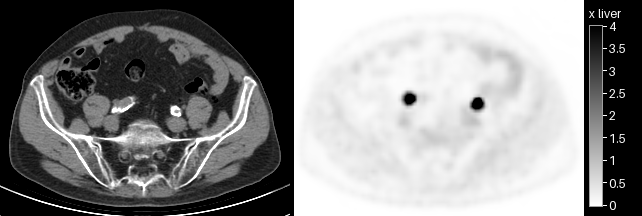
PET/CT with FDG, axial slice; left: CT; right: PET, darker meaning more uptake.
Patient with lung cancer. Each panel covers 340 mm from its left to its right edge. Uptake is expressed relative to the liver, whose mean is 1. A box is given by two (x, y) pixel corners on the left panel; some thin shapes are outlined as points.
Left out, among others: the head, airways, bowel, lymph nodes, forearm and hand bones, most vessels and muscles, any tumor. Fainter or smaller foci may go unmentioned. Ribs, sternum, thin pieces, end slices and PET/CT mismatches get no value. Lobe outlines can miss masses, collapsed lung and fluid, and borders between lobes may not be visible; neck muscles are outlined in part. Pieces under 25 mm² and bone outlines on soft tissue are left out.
Pelvis.
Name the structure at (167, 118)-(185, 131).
Left iliac vein.
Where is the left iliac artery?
At (170, 106)-(180, 115).
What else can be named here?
Left iliacus: outline (240, 90) (238, 108) (231, 121) (214, 134) (203, 134) (203, 130) (209, 128) (220, 114) (232, 113); mean uptake 0.4 times the liver's
Left psoas: (185, 97)-(210, 127); mean uptake 0.3 times the liver's
Left deep back muscles: (149, 184)-(170, 196)
Right iliac vein: (104, 115)-(118, 130)
Right ilium: outline (36, 76) (42, 76) (43, 91) (56, 123) (70, 133) (92, 138) (91, 142) (106, 173) (104, 184) (89, 173) (70, 143) (42, 119) (37, 95) (30, 85); mean uptake 0.4 times the liver's
Right deep back muscles: (115, 185)-(138, 196)
Left ilium: outline (245, 77) (251, 78) (256, 85) (249, 99) (243, 125) (221, 140) (211, 150) (196, 176) (181, 185) (179, 172) (195, 140) (221, 132) (235, 119) (242, 101); mean uptake 0.6 times the liver's
Left gluteus minimus: outline (253, 99) (254, 111) (250, 124) (239, 135) (225, 141) (227, 137) (245, 124)
Right iliopsoas: (68, 96)-(108, 133) and (48, 98)-(64, 125); mean uptake 0.3 times the liver's
Left gluteus medius: outline (259, 103) (264, 107) (267, 116) (263, 138) (245, 155) (210, 172) (204, 172) (203, 168) (209, 158) (251, 124); mean uptake 0.4 times the liver's
Right gluteus medius: outline (23, 107) (27, 108) (35, 123) (44, 132) (73, 152) (79, 161) (78, 168) (71, 168) (44, 154) (24, 137) (19, 123); mean uptake 0.3 times the liver's
Right gluteus maximus: outline (43, 161) (52, 162) (93, 183) (95, 189) (82, 188) (54, 176) (42, 167); mean uptake 0.3 times the liver's
Left gluteus maximus: (198, 165)-(237, 186)
Right gluteus minimus: outline (32, 94) (36, 101) (39, 116) (57, 137) (44, 131) (34, 120) (30, 109) (30, 96)
Sacrum: (92, 125)-(194, 192); mean uptake 0.4 times the liver's
Right iliac artery: (112, 97)-(134, 112)
Further areas of uptake in the abdomen or pelvis: (176, 97)-(190, 110) and (109, 92)-(122, 105); brightest of these: peak over 4 x liver, where the scale ends.